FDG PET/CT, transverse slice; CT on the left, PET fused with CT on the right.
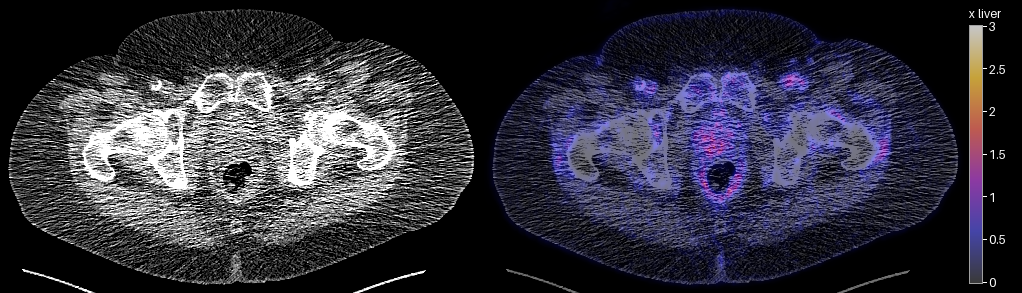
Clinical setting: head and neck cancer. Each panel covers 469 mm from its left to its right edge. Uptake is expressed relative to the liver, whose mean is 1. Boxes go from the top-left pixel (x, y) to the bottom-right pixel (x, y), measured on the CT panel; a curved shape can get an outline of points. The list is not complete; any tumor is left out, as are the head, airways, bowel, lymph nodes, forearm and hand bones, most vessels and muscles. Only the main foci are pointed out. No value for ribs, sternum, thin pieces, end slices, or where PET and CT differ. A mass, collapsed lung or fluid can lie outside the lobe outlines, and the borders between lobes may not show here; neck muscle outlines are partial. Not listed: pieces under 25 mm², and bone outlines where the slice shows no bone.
The slice passes through the pelvis.
Urinary bladder: (225, 137) to (243, 144) and (227, 132) to (242, 135). The left femoral artery is at (308, 77) to (324, 89). The right femoral artery is at (150, 80) to (159, 89). The left femoral vein is at (294, 75) to (309, 89). Right femoral vein: (162, 81) to (173, 91). Left gluteus maximus (259, 174) to (392, 242): mean uptake 0.2 times the liver's. The right gluteus maximus is at (82, 181) to (213, 248), mean uptake 0.2 times the liver's. Left iliopsoas, (328, 87) to (361, 111), mean uptake 0.2 times the liver's. Right iliopsoas (116, 90) to (141, 111): mean uptake 0.2 times the liver's. The left acetabulum and ischium are at (288, 134) to (324, 185), mean uptake 0.2 times the liver's. Left pubic bone, (236, 72) to (273, 111), mean uptake 0.6 times the liver's. The right acetabulum and ischium are at (147, 127) to (187, 190), mean uptake 0.3 times the liver's. The right pubic bone is at (191, 73) to (232, 113), mean uptake 0.6 times the liver's. Right acetabulum and superior pubic ramus: (157, 108) to (185, 120). Left femur (305, 110) to (396, 170): mean uptake 0.2 times the liver's. Right femur, (82, 112) to (168, 180), mean uptake 0.2 times the liver's.